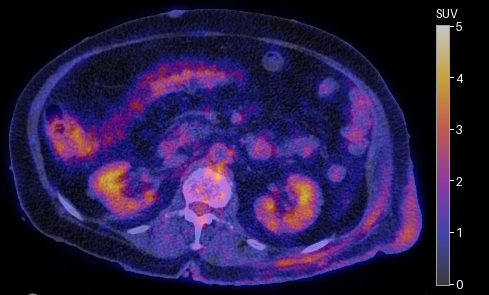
FDG PET/CT, axial slice; fused image.
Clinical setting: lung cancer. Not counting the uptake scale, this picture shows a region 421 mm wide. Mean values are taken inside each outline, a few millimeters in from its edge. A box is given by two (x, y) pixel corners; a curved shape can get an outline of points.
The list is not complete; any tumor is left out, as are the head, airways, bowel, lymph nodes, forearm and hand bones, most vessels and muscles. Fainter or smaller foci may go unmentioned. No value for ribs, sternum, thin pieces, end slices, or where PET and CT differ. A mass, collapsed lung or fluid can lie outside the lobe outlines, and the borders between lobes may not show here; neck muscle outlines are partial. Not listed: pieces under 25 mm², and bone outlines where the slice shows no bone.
Abdominal level.
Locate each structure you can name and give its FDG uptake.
Outlined structures:
- Left kidney: (253, 174)-(323, 232); SUVmean 2.7
- Right kidney: (87, 161)-(152, 215); SUVmean 2.8
- Pancreas: (178, 122)-(211, 144); SUVmean 1.3
- Aorta: (209, 142)-(229, 161); SUVmean 1.5
- Inferior vena cava: (164, 154)-(186, 167)
- Left deep back muscles: (204, 227)-(254, 264); SUVmean 1.0
- Right deep back muscles: (135, 221)-(191, 255); SUVmean 1.1
- Left psoas: (229, 202)-(234, 213)
- Right psoas: (173, 190)-(180, 203)
- Vertebra: (183, 172)-(231, 207) and outline (186, 208) (198, 218) (204, 214) (211, 214) (215, 218) (212, 218) (209, 223) (204, 223) (200, 228) (198, 236) (200, 246) (197, 249) (192, 247) (195, 241) (195, 224) (187, 220) (185, 213) (182, 215) (172, 213); SUVmean 2.1
- Right ribs: (58, 193)-(80, 218) and (129, 225)-(148, 232)
- Left ribs: (303, 239)-(331, 252) and (247, 239)-(265, 249)
On PET there is increased uptake at (301, 192)-(306, 199), in or next to the left kidney (peak SUV 4.3 in this picture).